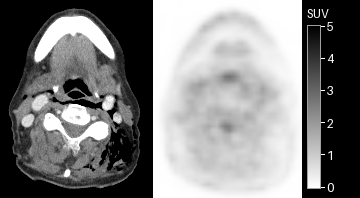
PET/CT with FDG, axial view; left: CT; right: PET, darker meaning more uptake.
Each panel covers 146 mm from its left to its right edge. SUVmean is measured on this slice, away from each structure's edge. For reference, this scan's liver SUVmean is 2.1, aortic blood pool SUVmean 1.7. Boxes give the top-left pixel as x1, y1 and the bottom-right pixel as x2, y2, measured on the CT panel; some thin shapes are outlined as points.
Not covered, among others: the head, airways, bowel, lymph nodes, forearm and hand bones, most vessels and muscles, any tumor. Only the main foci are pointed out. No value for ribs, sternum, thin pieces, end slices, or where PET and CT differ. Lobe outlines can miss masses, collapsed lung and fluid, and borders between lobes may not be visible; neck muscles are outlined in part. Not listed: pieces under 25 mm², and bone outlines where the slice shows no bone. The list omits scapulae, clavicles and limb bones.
Level of the middle cervical spine.
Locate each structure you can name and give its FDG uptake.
The cervical vertebrae (parts of two levels) are at x1=65 y1=104 x2=87 y2=124 and x1=62 y1=112 x2=67 y2=120 and outline 47,113 60,121 63,131 70,138 83,135 88,127 96,122 106,124 107,134 90,134 80,140 68,140 60,129 45,127 and x1=84 y1=116 x2=89 y2=123 and x1=90 y1=135 x2=106 y2=138 and x1=67 y1=141 x2=80 y2=149.